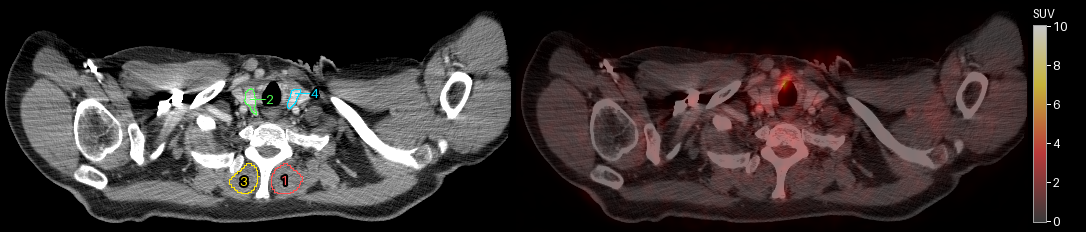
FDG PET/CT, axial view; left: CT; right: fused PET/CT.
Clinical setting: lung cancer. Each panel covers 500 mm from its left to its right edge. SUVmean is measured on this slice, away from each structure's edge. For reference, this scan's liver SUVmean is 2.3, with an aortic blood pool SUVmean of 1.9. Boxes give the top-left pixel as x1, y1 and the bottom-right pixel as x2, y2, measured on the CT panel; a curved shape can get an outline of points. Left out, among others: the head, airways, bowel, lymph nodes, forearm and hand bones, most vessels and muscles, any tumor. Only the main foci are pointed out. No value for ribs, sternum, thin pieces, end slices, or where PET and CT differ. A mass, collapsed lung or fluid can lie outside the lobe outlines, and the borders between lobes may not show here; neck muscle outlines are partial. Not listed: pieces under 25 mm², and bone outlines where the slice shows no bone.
Lower neck and top of the chest.
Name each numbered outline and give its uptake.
1: left deep back muscles, SUVmean 0.7
2: right thyroid lobe
3: right deep back muscles, SUVmean 0.7
4: left thyroid lobe
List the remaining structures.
Left clavicle: outline 331,97 350,107 384,144 400,151 427,149 429,158 421,166 414,167 385,157 364,140
Right clavicle: outline 221,81 224,82 224,85 215,95 193,110 189,109 199,93 and x1=148 y1=143 x2=164 y2=158
Left humerus: x1=440 y1=71 x2=471 y2=119; SUVmean 0.6
Right humerus: x1=74 y1=98 x2=123 y2=161; SUVmean 0.4
Left scapula: x1=439 y1=141 x2=446 y2=151
Right scapula: x1=127 y1=124 x2=146 y2=164 and x1=76 y1=164 x2=106 y2=189; SUVmean 0.7
Vertebrae (parts of two levels): outline 264,123 273,123 283,131 291,155 271,168 267,179 268,196 258,198 260,168 244,151 256,151 263,159 273,159 281,152 273,144 252,144 254,131 and x1=231 y1=156 x2=243 y2=172; SUVmean 1.9
Right ribs: x1=197 y1=116 x2=213 y2=127 and x1=239 y1=129 x2=250 y2=137 and x1=191 y1=151 x2=233 y2=167
Left rib: x1=292 y1=136 x2=328 y2=149
Focal uptake in the lower neck, near the midline, at x1=263 y1=74 x2=274 y2=91: peak SUV 5.8 in this picture.